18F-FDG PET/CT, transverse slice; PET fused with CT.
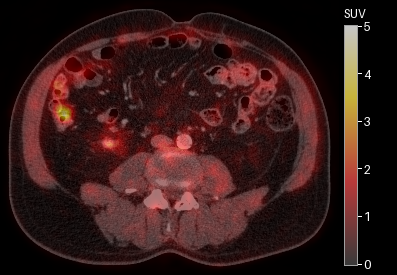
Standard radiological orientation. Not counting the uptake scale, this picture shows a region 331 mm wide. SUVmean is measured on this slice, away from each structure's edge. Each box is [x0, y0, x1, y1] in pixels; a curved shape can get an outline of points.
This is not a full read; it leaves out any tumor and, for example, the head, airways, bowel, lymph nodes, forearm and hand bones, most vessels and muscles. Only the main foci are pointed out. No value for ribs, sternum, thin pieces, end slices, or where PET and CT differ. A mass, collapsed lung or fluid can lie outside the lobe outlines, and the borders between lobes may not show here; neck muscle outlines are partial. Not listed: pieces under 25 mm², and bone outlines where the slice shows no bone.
Abdominal level.
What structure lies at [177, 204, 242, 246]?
Left deep back muscles, SUVmean 0.6.
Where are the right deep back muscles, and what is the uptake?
At [99, 201, 164, 246]; SUVmean 0.6.
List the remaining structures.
Inferior vena cava: [151, 135, 170, 148]
Vertebrae (parts of two levels): [126, 189, 135, 192] and [145, 190, 161, 206] and [183, 193, 198, 208] and [151, 196, 167, 208] and [176, 199, 190, 211]
Right psoas: [112, 153, 145, 188]; SUVmean 0.6
Right kidney: [100, 138, 118, 148]
Left psoas: [202, 156, 231, 194]; SUVmean 1.1
Aorta: [176, 133, 191, 148]